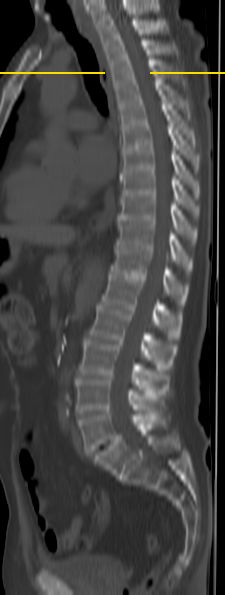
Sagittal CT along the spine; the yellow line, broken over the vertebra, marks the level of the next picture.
The line runs through the body of T4.
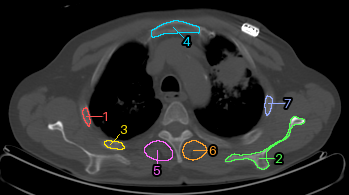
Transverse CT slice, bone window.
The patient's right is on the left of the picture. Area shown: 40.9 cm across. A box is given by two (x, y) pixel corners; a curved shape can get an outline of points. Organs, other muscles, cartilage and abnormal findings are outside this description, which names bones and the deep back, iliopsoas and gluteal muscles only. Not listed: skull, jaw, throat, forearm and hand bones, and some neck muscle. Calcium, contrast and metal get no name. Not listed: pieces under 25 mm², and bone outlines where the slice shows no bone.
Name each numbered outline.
1: right 3rd rib
2: left scapula
3: right 4th rib
4: sternum
5: right deep back muscles
6: left deep back muscles
7: left 3rd rib
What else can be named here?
T4 vertebra: (163, 102)-(188, 124) and outline (161, 131) (166, 131) (174, 138) (188, 131) (192, 134) (180, 146) (180, 161) (178, 161) (171, 144) (158, 135)
Left 2nd rib: (233, 39)-(254, 66)
Left 4th rib: (242, 130)-(260, 143)
Right 2nd rib: (91, 47)-(115, 83)
Right scapula: outline (59, 120) (63, 124) (66, 137) (84, 149) (100, 154) (117, 152) (129, 161) (125, 163) (115, 158) (105, 158) (95, 172) (88, 172) (85, 169) (88, 157) (84, 151) (65, 140) (59, 130) (48, 127) (49, 123)